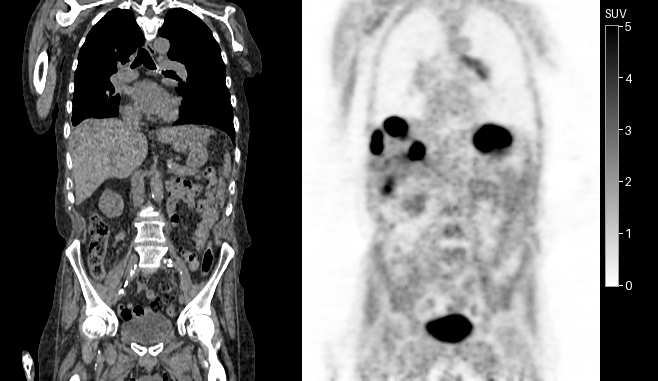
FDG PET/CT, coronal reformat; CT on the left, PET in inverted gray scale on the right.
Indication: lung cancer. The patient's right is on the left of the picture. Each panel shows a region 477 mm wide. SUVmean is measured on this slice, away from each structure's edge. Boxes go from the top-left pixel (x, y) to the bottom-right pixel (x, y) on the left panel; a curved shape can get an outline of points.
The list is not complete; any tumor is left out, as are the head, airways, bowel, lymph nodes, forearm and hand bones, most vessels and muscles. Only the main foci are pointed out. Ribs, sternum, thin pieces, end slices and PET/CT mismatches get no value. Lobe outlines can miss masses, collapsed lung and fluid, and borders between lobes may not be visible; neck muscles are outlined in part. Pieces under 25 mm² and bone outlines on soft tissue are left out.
The plane lies in the middle of the trunk.
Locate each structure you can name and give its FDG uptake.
Urinary bladder, (121, 315) to (173, 342), peak above SUV 5, the top of the scale. Right kidney (98, 190) to (123, 217): SUVmean 2.3, similar to the liver. Liver, (69, 118) to (147, 204) and (157, 126) to (187, 144) and (196, 128) to (209, 144) and (176, 146) to (185, 151), SUVmean 2.3 away from the foci. The left lower lobe is at (174, 73) to (234, 142), SUVmean 0.3, well below the liver. Right lower lobe at (107, 113) to (117, 115). The right middle lobe is at (71, 84) to (118, 125), SUVmean 0.3, well below the liver. Left upper lobe, (158, 9) to (224, 112), SUVmean 0.3, well below the liver. The right upper lobe is at (74, 9) to (142, 95), SUVmean 0.3, well below the liver. The pancreas is at (167, 160) to (196, 174), SUVmean 1.6, below the liver. Spleen at (224, 152) to (229, 174). The stomach is at (172, 126) to (207, 168), above SUV 5, the top of the scale. The myocardium is at (158, 98) to (180, 121), SUVmean 1.1, below the liver. The left atrium is at (129, 81) to (168, 113), SUVmean 1.4, below the liver. Right atrium (122, 103) to (139, 117): SUVmean 1.6, below the liver. Left ventricle: (164, 107) to (170, 112). Aorta, (150, 173) to (162, 202) and (154, 38) to (168, 53), SUVmean 1.6, below the liver. Left iliac artery: (163, 257) to (173, 266). The right iliac artery is at (126, 268) to (133, 284) and (118, 289) to (121, 296). Left iliac vein: (178, 295) to (182, 303) and (159, 261) to (164, 267). The right iliac vein is at (127, 253) to (136, 271) and (113, 295) to (119, 305). The inferior vena cava is at (130, 171) to (143, 207) and (122, 114) to (139, 130), SUVmean 1.5, below the liver. Portal and splenic vein: (166, 165) to (170, 172). The pulmonary artery is at (115, 68) to (137, 82) and (158, 62) to (185, 78), SUVmean 1.5, below the liver. Right deep back muscles at (133, 0) to (140, 1). Left gluteus medius (223, 263) to (234, 318): SUVmean 1.7. Right gluteus medius, (62, 268) to (70, 316), SUVmean 2.0. Left gluteus minimus (214, 282) to (224, 322): SUVmean 1.1. Right gluteus minimus, (71, 272) to (81, 316), SUVmean 1.6. The left iliopsoas is at outline (172, 250) (175, 251) (176, 256) (184, 265) (192, 283) (206, 280) (215, 267) (211, 279) (187, 303) (183, 301) (178, 274) (174, 267) and (200, 349) to (208, 361), SUVmean 2.1. Right iliopsoas, (87, 263) to (123, 305) and (82, 342) to (92, 359), SUVmean 2.0. Left ilium and acetabulum outline (223, 242) (226, 242) (234, 252) (215, 283) (213, 294) (209, 300) (210, 312) (206, 316) (197, 314) (190, 320) (188, 318) (184, 323) (185, 331) (181, 335) (177, 329) (177, 319) (186, 306) (198, 296) (200, 291) (212, 279) (221, 260): SUVmean 2.0. Left pubic bone (148, 343) to (162, 356): SUVmean 2.1. Right ilium and acetabulum, outline (75, 238) (79, 242) (79, 264) (87, 281) (103, 305) (114, 313) (118, 328) (114, 335) (106, 333) (107, 323) (105, 320) (103, 321) (104, 326) (100, 318) (91, 318) (85, 312) (86, 300) (83, 296) (79, 278) (66, 256) (66, 250), SUVmean 2.0. Right pubic bone (131, 342) to (145, 356): SUVmean 1.7. Left femur, (187, 315) to (225, 380), SUVmean 1.2. The right femur is at (82, 317) to (104, 339) and (69, 373) to (78, 380), SUVmean 1.5. Right humerus, (34, 51) to (47, 93), SUVmean 1.0. Left scapula at outline (199, 8) (200, 9) (203, 9) (204, 11) (207, 11) (208, 13) (212, 13) (212, 14) (213, 15) (215, 15) (216, 17) (221, 17) (222, 15) (224, 14) (225, 12) (225, 8) (232, 8) (233, 9) (232, 12) (230, 12) (227, 17) (227, 22) (228, 23) (228, 25) (229, 27) (231, 28) (231, 33) (232, 34) (232, 38) (234, 41) (237, 41) (237, 42) (239, 43) (241, 47) (241, 50) (236, 50) (235, 52) (235, 51) (233, 50) (233, 47) (232, 46) (232, 36) (230, 33) (230, 30) (229, 28) (227, 27) (226, 24) (224, 22) (223, 22) (222, 20) (216, 20) (216, 19) (215, 18) (213, 18) (212, 16) (209, 16) (209, 15) (207, 14) (206, 12) (202, 12) (202, 11) (200, 10). The right scapula is at outline (65, 0) (75, 0) (80, 6) (86, 6) (101, 0) (112, 1) (83, 8) (69, 25) (60, 25) (56, 18) (58, 11) (67, 13) (70, 8), SUVmean 1.5. Vertebrae (parts of six levels) (141, 0) to (156, 5) and (129, 0) to (144, 14) and (153, 0) to (170, 12) and (140, 17) to (148, 22) and (151, 17) to (158, 20) and (143, 23) to (157, 37) and (141, 208) to (156, 215) and (134, 221) to (164, 241) and (136, 246) to (167, 266): SUVmean 2.1. Right ribs at (120, 2) to (128, 8) and (92, 13) to (103, 25) and (137, 17) to (140, 25) and (79, 38) to (84, 46) and (72, 60) to (77, 70) and (69, 84) to (73, 93) and (66, 101) to (70, 112) and (65, 124) to (68, 136) and (66, 154) to (71, 168) and (66, 178) to (71, 189) and (68, 193) to (73, 202). Left ribs: outline (173, 0) (176, 0) (179, 4) (184, 4) (185, 6) (190, 6) (191, 8) (197, 9) (203, 18) (200, 18) (187, 8) (170, 7) and (159, 19) to (162, 25) and (213, 34) to (218, 42) and (221, 53) to (226, 63) and (225, 77) to (229, 87) and (230, 96) to (234, 106) and (233, 116) to (237, 130) and (235, 148) to (238, 160) and (229, 182) to (234, 192) and (226, 205) to (231, 215).
A focus of increased uptake lies in the liver, at (81, 116) to (105, 138); peak above SUV 5, the top of the scale. A focus of increased uptake lies in the liver, at (68, 130) to (80, 155); peak above SUV 5, the top of the scale. A focus of increased uptake lies in the liver, at (102, 141) to (122, 160); peak above SUV 5, the top of the scale. There is a focus of increased uptake over the liver (peak above SUV 5, the top of the scale), at (82, 180) to (89, 192).